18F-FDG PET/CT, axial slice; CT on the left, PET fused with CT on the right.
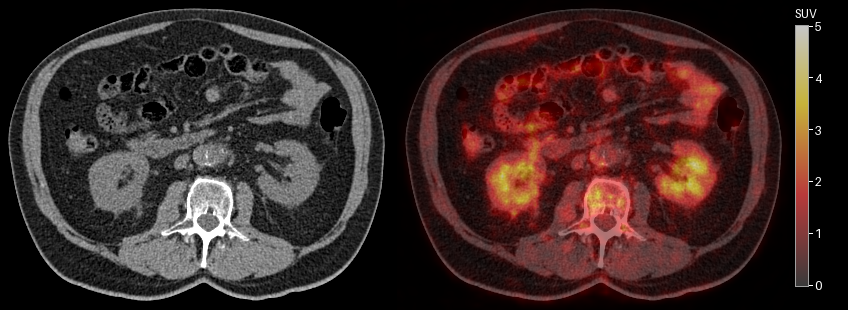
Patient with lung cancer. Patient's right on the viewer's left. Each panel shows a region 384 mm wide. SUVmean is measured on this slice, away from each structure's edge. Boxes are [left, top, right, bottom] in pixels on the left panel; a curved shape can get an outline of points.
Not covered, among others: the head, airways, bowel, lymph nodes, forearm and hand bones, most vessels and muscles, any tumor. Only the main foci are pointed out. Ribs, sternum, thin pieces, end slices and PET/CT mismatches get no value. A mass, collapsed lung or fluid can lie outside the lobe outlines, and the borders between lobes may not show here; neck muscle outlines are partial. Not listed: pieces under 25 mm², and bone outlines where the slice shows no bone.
Abdomen.
Left kidney, [257, 140, 318, 204], mean SUV 2.6. Right kidney [88, 152, 148, 211]: mean SUV 2.5. Aorta [193, 143, 228, 165]: mean SUV 1.3. The IVC is at [174, 154, 188, 168]. The left paraspinal muscles are at [211, 238, 290, 277], mean SUV 0.7. Right paraspinal muscles, [123, 237, 199, 276], mean SUV 0.7. Left psoas muscle, [236, 183, 250, 224], mean SUV 0.7. The right psoas muscle is at [159, 183, 182, 222], mean SUV 1.3. Vertebra, outline 197,178 221,181 230,189 232,208 228,222 245,237 231,236 227,231 211,237 204,267 203,240 198,233 173,231 162,234 185,219 188,192, mean SUV 2.2.
On PET there is increased uptake at [293, 162, 301, 167], in or next to the left kidney (SUV up to 4.3 here).